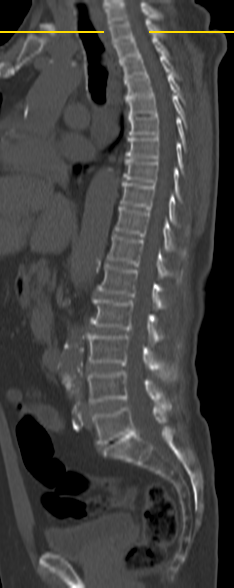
Sagittal CT along the spine; the yellow line, broken over the vertebra, marks the level of the next picture.
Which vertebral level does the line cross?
The line crosses the T2 vertebral body.
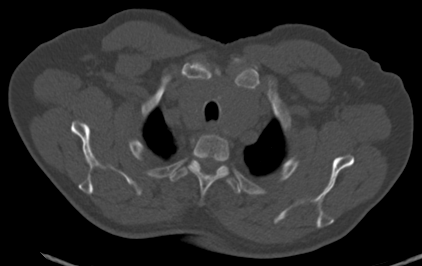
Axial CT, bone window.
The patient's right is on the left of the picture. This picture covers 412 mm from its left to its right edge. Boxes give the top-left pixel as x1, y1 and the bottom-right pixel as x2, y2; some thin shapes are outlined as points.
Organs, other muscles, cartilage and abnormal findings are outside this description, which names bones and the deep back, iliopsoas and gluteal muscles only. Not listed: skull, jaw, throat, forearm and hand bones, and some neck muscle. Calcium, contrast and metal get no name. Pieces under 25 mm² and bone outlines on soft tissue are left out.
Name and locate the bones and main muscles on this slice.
| Structure | Location |
|---|---|
| T2 | x1=194 y1=135 x2=229 y2=161 and outline 188,166 198,168 202,174 207,176 213,176 217,172 227,172 227,175 211,182 202,195 199,179 |
| part of T3 | x1=170 y1=168 x2=187 y2=181 and x1=227 y1=179 x2=239 y2=191 and x1=217 y1=166 x2=227 y2=171 and x1=190 y1=160 x2=199 y2=168 |
| left rib 1 | outline 270,90 278,98 279,110 282,113 286,112 288,115 288,129 286,132 283,130 282,124 274,111 273,103 268,94 |
| left rib 2 | x1=280 y1=160 x2=296 y2=178 |
| left rib 3 | x1=231 y1=168 x2=263 y2=193 |
| right rib 1 | x1=142 y1=75 x2=170 y2=117 |
| right rib 2 | x1=130 y1=142 x2=143 y2=158 |
| right rib 3 | x1=148 y1=159 x2=188 y2=176 |
| sternum | x1=229 y1=58 x2=247 y2=72 |
| left clavicle | x1=234 y1=67 x2=260 y2=88 |
| right clavicle | x1=180 y1=59 x2=212 y2=78 |
| left scapula | outline 347,154 353,157 353,163 339,171 321,203 324,214 332,219 330,223 317,226 317,206 306,200 275,221 281,211 298,199 316,197 328,183 333,160 |
| right scapula | outline 75,120 89,127 90,145 96,158 134,181 141,189 139,195 123,175 108,166 92,169 91,193 79,187 87,177 89,167 83,155 82,141 70,128 |
| left paraspinal muscles | x1=208 y1=182 x2=239 y2=210 |
| right paraspinal muscles | x1=165 y1=176 x2=198 y2=204 |